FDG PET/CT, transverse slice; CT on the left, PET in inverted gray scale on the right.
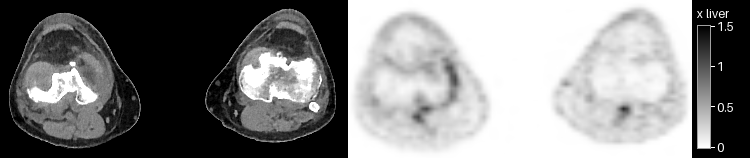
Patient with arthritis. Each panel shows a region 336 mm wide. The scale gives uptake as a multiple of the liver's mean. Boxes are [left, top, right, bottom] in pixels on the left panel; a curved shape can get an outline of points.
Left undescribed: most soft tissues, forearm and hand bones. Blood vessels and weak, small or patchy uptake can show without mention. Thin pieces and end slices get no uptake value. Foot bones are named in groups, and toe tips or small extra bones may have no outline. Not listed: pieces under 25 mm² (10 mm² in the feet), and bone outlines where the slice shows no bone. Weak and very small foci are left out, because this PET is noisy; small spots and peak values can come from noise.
Knee region.
Anatomy and uptake:
Left fibula: [309, 101, 319, 110]
Left tibia: [240, 49, 321, 102]; about 0.1 x liver
Right tibia: [27, 60, 103, 103]; about 0.1 x liver